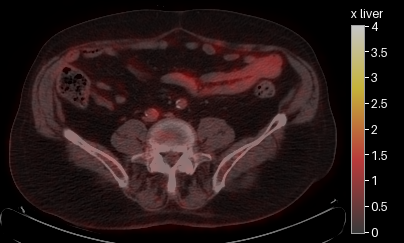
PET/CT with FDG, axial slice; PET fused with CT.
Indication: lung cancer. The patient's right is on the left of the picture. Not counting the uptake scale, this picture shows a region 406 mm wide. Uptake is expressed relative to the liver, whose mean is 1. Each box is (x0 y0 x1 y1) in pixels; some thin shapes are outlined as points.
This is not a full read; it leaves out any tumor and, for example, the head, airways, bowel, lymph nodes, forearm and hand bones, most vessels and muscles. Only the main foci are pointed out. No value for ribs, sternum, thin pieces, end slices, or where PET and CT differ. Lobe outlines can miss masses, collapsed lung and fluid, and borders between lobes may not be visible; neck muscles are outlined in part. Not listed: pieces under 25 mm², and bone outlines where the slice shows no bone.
Level of the iliac crests.
| Structure | Location | Uptake |
|---|---|---|
| left common iliac artery | (176 99 185 109) | - |
| right common iliac artery | (146 108 157 116) | - |
| left common iliac vein | (164 112 172 117) | - |
| right common iliac vein | (145 115 155 121) | - |
| left paraspinal muscles | (179 176 210 208) | about 0.2 x liver |
| right paraspinal muscles | (130 171 165 208) | about 0.3 x liver |
| left gluteus maximus | (243 177 253 185) | - |
| left gluteus medius | outline 277,131 281,133 282,139 274,154 243,175 229,179 228,175 234,166 | about 0.3 x liver |
| right gluteus medius | outline 68,146 77,147 96,159 109,172 111,180 103,179 73,160 66,151 | about 0.3 x liver |
| left psoas muscle | (197 118 231 148) | about 0.3 x liver |
| left iliopsoas muscle | (228 147 234 151) | - |
| right psoas muscle | (112 121 145 153) | about 0.3 x liver |
| left iliac bone | outline 277,115 285,116 284,124 237,160 225,175 223,186 215,191 213,177 224,158 262,135 | about 0.4 x liver |
| right iliac bone | outline 65,130 71,131 115,160 127,176 126,186 120,186 98,159 68,139 64,135 | about 0.5 x liver |
| vertebrae (parts of two levels) | outline 158,146 169,148 158,153 161,159 152,165 151,171 144,163 131,160 133,156 152,151 and outline 180,147 207,154 210,159 201,161 191,173 189,164 181,161 172,171 172,178 170,169 183,154 182,151 175,149 and outline 159,161 161,161 168,169 171,178 174,180 174,188 172,191 168,189 170,175 168,173 153,170 154,166 and (179 162 190 173) | - |